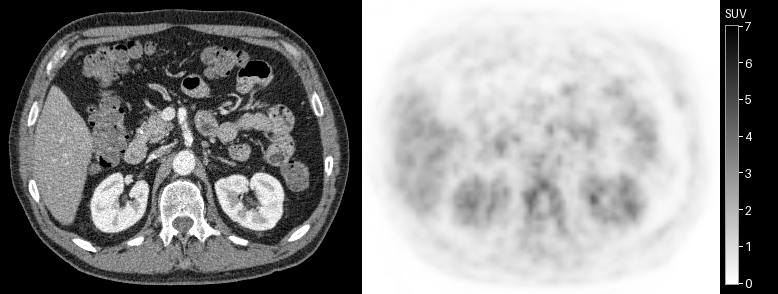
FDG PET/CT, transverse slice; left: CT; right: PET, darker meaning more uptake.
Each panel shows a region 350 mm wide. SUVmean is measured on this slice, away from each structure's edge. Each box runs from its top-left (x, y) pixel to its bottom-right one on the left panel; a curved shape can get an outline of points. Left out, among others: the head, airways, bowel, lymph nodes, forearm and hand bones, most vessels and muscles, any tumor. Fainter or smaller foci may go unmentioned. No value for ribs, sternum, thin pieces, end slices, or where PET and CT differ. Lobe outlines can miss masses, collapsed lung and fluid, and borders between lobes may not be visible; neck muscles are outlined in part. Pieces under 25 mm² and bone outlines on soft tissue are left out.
The slice passes through the abdomen.
| Structure | Location | Uptake |
|---|---|---|
| left adrenal gland | (219, 157) to (233, 165) | - |
| left kidney | (216, 172) to (284, 229) | SUVmean 2.5, above the liver |
| right kidney | (91, 173) to (148, 233) | SUVmean 2.4, above the liver |
| liver | (32, 86) to (93, 223) | SUVmean 2.0 |
| pancreas | (139, 113) to (173, 142) | SUVmean 1.3, below the liver |
| aorta | (173, 149) to (195, 174) | SUVmean 1.8, similar to the liver |
| inferior vena cava | (149, 149) to (161, 157) | - |
| left deep back muscles | (189, 238) to (270, 269) | SUVmean 0.9 |
| right deep back muscles | (100, 241) to (179, 271) | SUVmean 1.0 |
| left psoas | (209, 201) to (215, 216) | - |
| vertebra | (160, 181) to (219, 245) | SUVmean 2.7 |
| right ribs | (28, 101) to (38, 123) and (29, 180) to (38, 200) and (72, 238) to (93, 251) and (128, 238) to (142, 245) | - |
| left ribs | (311, 92) to (322, 114) and (325, 157) to (332, 174) and (290, 224) to (309, 240) and (229, 237) to (247, 245) | - |